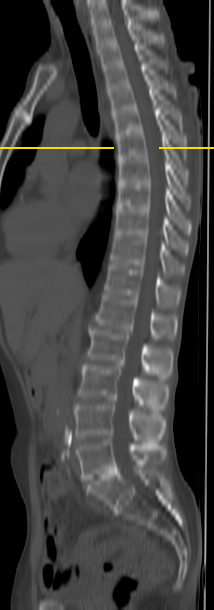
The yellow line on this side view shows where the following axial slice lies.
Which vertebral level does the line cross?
The line crosses the T7 vertebral body.
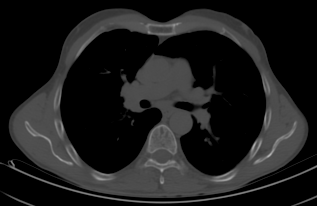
CT, axial slice, bone window.
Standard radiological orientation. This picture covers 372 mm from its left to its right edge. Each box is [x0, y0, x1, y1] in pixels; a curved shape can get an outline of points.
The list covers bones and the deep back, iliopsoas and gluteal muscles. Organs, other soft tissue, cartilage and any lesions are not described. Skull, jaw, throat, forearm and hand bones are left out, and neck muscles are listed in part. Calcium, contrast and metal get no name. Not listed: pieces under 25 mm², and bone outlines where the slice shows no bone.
On this slice:
- Part of T6: [160, 177, 163, 183]
- T7 vertebra: [147, 125, 176, 154] and [138, 159, 185, 173]
- Left 3rd rib: [223, 30, 239, 44]
- Left 4th rib: [263, 77, 269, 94]
- Left 5th rib: [264, 110, 270, 129]
- Left 6th rib: [250, 140, 261, 159]
- Left 7th rib: [210, 170, 235, 181]
- Right 3rd rib: [76, 33, 97, 57]
- Right 4th rib: [54, 88, 60, 109]
- Right 5th rib: [55, 121, 63, 138]
- Right 6th rib: [66, 146, 79, 165]
- Right 7th rib: [93, 171, 113, 179]
- Sternum: [145, 23, 177, 35]
- Left scapula: outline 295,122 293,132 288,137 282,139 268,157 262,161 254,163 257,159 267,155 271,151 276,140 287,133
- Right scapula: outline 26,121 38,133 50,140 54,152 59,157 72,162 72,164 67,164 55,156 46,139 41,136 32,135 26,128
- Left deep back muscles: [166, 170, 190, 187]
- Right deep back muscles: [130, 169, 157, 187]